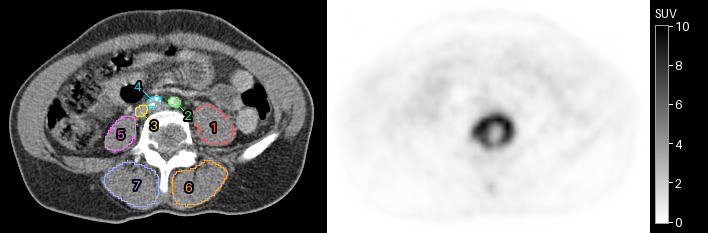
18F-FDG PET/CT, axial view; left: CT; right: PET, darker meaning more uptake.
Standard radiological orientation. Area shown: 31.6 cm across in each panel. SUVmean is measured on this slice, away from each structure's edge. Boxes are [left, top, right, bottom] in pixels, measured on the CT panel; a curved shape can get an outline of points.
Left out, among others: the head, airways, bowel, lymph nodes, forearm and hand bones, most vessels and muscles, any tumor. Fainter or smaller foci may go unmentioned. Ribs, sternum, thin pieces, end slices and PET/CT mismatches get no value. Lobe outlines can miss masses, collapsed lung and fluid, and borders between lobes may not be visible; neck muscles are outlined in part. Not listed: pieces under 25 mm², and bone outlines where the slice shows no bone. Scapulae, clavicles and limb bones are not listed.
Level of the iliac crests.
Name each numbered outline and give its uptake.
1: left psoas, SUVmean 0.5
2: left iliac artery
3: right iliac vein
4: right iliac artery
5: right psoas, SUVmean 0.6
6: left deep back muscles, SUVmean 0.5
7: right deep back muscles, SUVmean 0.5
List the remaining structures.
Left iliac vein: [156, 102, 167, 109]
Left hip bone: outline 275,132 278,132 278,135 264,151 247,160 240,160 239,156 245,150
Vertebrae (parts of two levels): [133, 112, 193, 191] and [186, 153, 195, 161]; SUVmean 1.3 outside the focus
Focal uptake in the spine, at [144, 112, 187, 148]: peak above SUV 10, the top of the scale.